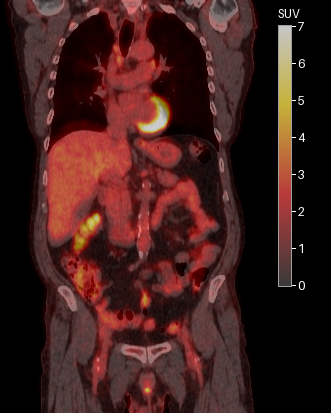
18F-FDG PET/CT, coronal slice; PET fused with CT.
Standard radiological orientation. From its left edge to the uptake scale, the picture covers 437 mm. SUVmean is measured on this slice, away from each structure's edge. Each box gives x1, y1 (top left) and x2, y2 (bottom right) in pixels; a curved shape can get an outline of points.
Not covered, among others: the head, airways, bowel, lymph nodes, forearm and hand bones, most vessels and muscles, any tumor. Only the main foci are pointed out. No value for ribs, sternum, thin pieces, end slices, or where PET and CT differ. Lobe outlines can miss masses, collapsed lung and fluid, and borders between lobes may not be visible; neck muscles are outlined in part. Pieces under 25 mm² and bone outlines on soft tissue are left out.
The plane lies in the middle of the trunk.
Gallbladder: x1=83 y1=199 x2=92 y2=217 and x1=93 y1=192 x2=95 y2=196. The liver is at x1=46 y1=130 x2=132 y2=247, SUVmean about 2.7. Left lower lobe, x1=162 y1=95 x2=217 y2=148, SUVmean about 0.3, well below the liver. Right lower lobe x1=49 y1=114 x2=105 y2=147: SUVmean about 0.9, well below the liver. The right middle lobe is at x1=53 y1=86 x2=103 y2=122, SUVmean about 0.6, well below the liver. Left upper lobe, x1=147 y1=12 x2=208 y2=113, SUVmean about 0.5, well below the liver. The right upper lobe is at x1=55 y1=12 x2=113 y2=89, SUVmean about 0.5, well below the liver. The pancreas is at x1=112 y1=192 x2=129 y2=226 and x1=158 y1=172 x2=177 y2=187, SUVmean about 1.9, below the liver. The stomach is at x1=140 y1=141 x2=181 y2=166, SUVmean about 2.0, below the liver. Myocardium, x1=139 y1=105 x2=166 y2=136, SUVmean about 6.4, well above the liver. Left atrium x1=118 y1=91 x2=152 y2=126: SUVmean about 1.9, below the liver. Right atrium, x1=106 y1=105 x2=127 y2=129, SUVmean about 1.8, below the liver. Left ventricle x1=140 y1=109 x2=157 y2=129: SUVmean about 4.8, above the liver. The aorta is at x1=136 y1=188 x2=150 y2=259 and x1=130 y1=42 x2=154 y2=59, SUVmean about 2.1, below the liver. The left external iliac or femoral artery is at x1=181 y1=327 x2=188 y2=336. The left femoral artery is at x1=194 y1=353 x2=199 y2=363. Right external iliac or femoral artery: x1=99 y1=322 x2=105 y2=338. Right femoral artery at x1=93 y1=357 x2=97 y2=370. Right common iliac artery at x1=129 y1=262 x2=139 y2=270. The left femoral vein is at x1=181 y1=334 x2=191 y2=358. Right external iliac or femoral vein at x1=100 y1=329 x2=110 y2=363. The inferior vena cava is at x1=107 y1=125 x2=127 y2=147, SUVmean about 2.0, below the liver. Portal and splenic vein: x1=102 y1=176 x2=121 y2=184. Pulmonary artery, x1=111 y1=63 x2=152 y2=89, SUVmean about 2.0, below the liver. Left gluteus minimus at x1=217 y1=290 x2=222 y2=296. Left iliopsoas x1=191 y1=286 x2=214 y2=358: SUVmean about 0.7. Right iliopsoas, x1=74 y1=302 x2=97 y2=363, SUVmean about 0.6. Left pubic bone x1=147 y1=343 x2=169 y2=363: SUVmean about 1.1. Left ilium x1=209 y1=274 x2=224 y2=301: SUVmean about 1.0. Right pubic bone x1=122 y1=344 x2=145 y2=363: SUVmean about 1.4. Right ilium x1=58 y1=285 x2=75 y2=310: SUVmean about 1.0. Left clavicle: x1=186 y1=0 x2=194 y2=4. The right clavicle is at x1=81 y1=0 x2=86 y2=1. Left humerus x1=209 y1=0 x2=237 y2=20: SUVmean about 0.2. The right humerus is at x1=32 y1=0 x2=63 y2=15, SUVmean about 0.3. Left scapula, x1=209 y1=12 x2=226 y2=32 and x1=194 y1=0 x2=203 y2=8, SUVmean about 1.0. The vertebrae (parts of two levels) are at x1=122 y1=0 x2=139 y2=1 and x1=124 y1=4 x2=139 y2=13. Right ribs at x1=87 y1=9 x2=97 y2=17 and x1=68 y1=23 x2=77 y2=31 and x1=59 y1=39 x2=64 y2=46 and x1=53 y1=56 x2=58 y2=64 and x1=50 y1=72 x2=55 y2=80 and x1=48 y1=88 x2=53 y2=97 and x1=47 y1=111 x2=52 y2=124 and x1=44 y1=137 x2=48 y2=150 and x1=43 y1=170 x2=45 y2=185. Left ribs: x1=161 y1=5 x2=174 y2=13 and x1=186 y1=23 x2=194 y2=31 and x1=200 y1=39 x2=205 y2=45 and x1=205 y1=53 x2=210 y2=61 and x1=207 y1=67 x2=212 y2=76 and x1=208 y1=83 x2=213 y2=92 and x1=209 y1=102 x2=215 y2=115 and x1=214 y1=128 x2=219 y2=141 and x1=219 y1=158 x2=223 y2=171 and x1=223 y1=192 x2=227 y2=199.
Further areas of uptake in the abdomen or pelvis: x1=82 y1=214 x2=98 y2=231, x1=75 y1=239 x2=83 y2=247 and x1=76 y1=235 x2=77 y2=238; highest among them: peak SUV 6.4 in this picture.